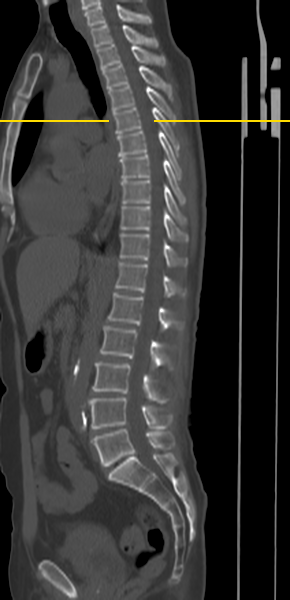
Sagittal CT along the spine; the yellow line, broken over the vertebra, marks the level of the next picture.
The slice is at T6.
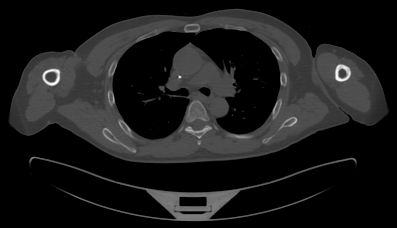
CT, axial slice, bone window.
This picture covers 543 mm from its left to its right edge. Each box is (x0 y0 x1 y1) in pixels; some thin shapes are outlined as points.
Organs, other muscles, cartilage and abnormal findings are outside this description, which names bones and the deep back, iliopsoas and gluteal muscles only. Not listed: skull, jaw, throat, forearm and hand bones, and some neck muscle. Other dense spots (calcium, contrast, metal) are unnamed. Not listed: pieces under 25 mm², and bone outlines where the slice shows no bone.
[{"structure": "T6", "location": "(186 101 208 122) and (185 126 211 138)"}, {"structure": "left rib 3", "location": "(228 25 245 29)"}, {"structure": "left rib 4", "location": "(271 47 281 59)"}, {"structure": "left rib 5", "location": "(280 72 286 85)"}, {"structure": "left rib 6", "location": "(273 98 281 118)"}, {"structure": "left rib 7", "location": "(227 134 253 138)"}, {"structure": "right rib 3", "location": "(137 29 156 40)"}, {"structure": "right rib 4", "location": "(108 61 116 75)"}, {"structure": "right rib 5", "location": "(108 90 114 105)"}, {"structure": "right rib 6", "location": "(118 119 132 137)"}, {"structure": "sternum", "location": "(184 24 199 31)"}, {"structure": "left humerus", "location": "(334 64 350 81)"}, {"structure": "right humerus", "location": "(42 68 60 85)"}, {"structure": "left scapula", "location": "outline 292,116 297,119 295,123 290,126 282,127 278,134 274,137 272,136 268,141 263,142 264,139 274,134 274,132 277,131 286,119"}, {"structure": "right scapula", "location": "outline 104,128 107,128 117,139 125,145 133,148 135,151 133,152 124,146 109,140 103,134 102,131"}, {"structure": "left paraspinal muscles", "location": "(203 132 227 148)"}, {"structure": "right paraspinal muscles", "location": "(173 135 196 150)"}]